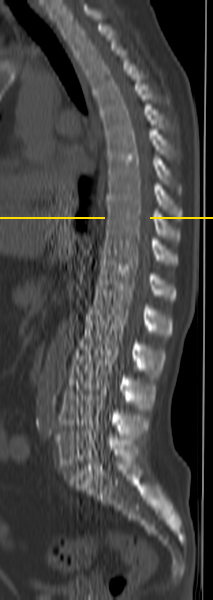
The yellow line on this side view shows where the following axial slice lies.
The line crosses the T10 vertebral body.
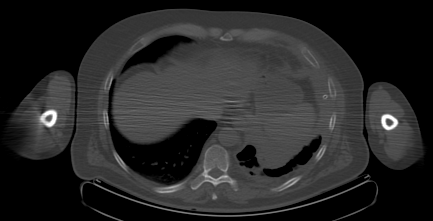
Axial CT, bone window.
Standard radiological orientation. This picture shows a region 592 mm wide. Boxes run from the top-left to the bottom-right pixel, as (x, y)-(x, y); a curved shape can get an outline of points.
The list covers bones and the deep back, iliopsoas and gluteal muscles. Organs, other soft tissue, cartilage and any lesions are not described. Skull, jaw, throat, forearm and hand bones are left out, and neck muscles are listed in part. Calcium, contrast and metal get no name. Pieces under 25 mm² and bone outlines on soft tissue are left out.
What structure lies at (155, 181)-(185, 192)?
Right 10th rib.
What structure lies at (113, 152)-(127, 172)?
Right 9th rib.
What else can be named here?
Left 7th rib: (328, 78)-(335, 96)
Left 8th rib: (329, 113)-(335, 129)
Left 10th rib: (272, 176)-(300, 191)
Right humerus: (38, 109)-(57, 127)
Right 7th rib: (104, 72)-(112, 91)
Left 9th rib: (316, 145)-(326, 160)
Right deep back muscles: (181, 184)-(210, 199)
Right 8th rib: (103, 110)-(108, 128)
Sternum: (221, 34)-(231, 40)
Left humerus: (381, 113)-(397, 130)
Part of T9: (212, 194)-(216, 199)
T10 vertebra: (191, 145)-(237, 190)
Left 6th rib: (304, 50)-(318, 65)
Left deep back muscles: (218, 185)-(255, 201)